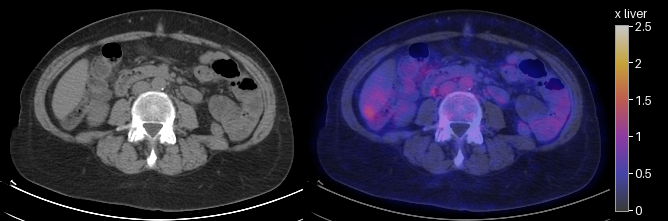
PET/CT with FDG, transverse slice; CT on the left, PET fused with CT on the right.
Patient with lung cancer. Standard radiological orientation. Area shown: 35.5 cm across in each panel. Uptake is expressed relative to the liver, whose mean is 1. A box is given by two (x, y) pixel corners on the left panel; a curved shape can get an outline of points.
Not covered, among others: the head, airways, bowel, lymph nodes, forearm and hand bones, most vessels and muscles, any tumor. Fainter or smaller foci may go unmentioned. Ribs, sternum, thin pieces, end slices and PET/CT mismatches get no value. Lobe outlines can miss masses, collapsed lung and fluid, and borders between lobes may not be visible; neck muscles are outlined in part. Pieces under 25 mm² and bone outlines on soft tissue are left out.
Abdominal level.
[{"structure": "right kidney", "location": "(88, 106)-(106, 124)"}, {"structure": "liver", "location": "(52, 60)-(87, 119)", "uptake": "mean uptake on this slice 0.7 times the whole liver's mean"}, {"structure": "aorta", "location": "(152, 78)-(166, 89)"}, {"structure": "IVC", "location": "(133, 81)-(150, 93)"}, {"structure": "left paraspinal muscles", "location": "(159, 140)-(204, 174)", "uptake": "about 0.3 x liver"}, {"structure": "right paraspinal muscles", "location": "(97, 138)-(145, 171)", "uptake": "about 0.3 x liver"}, {"structure": "left psoas muscle", "location": "(178, 102)-(196, 129)", "uptake": "about 0.2 x liver"}, {"structure": "right psoas muscle", "location": "(109, 99)-(129, 125)", "uptake": "about 0.3 x liver"}, {"structure": "vertebrae (parts of two levels)", "location": "(117, 92)-(175, 143) and (135, 135)-(142, 139) and (160, 136)-(169, 142) and (147, 150)-(155, 165)", "uptake": "about 0.7 x liver"}]